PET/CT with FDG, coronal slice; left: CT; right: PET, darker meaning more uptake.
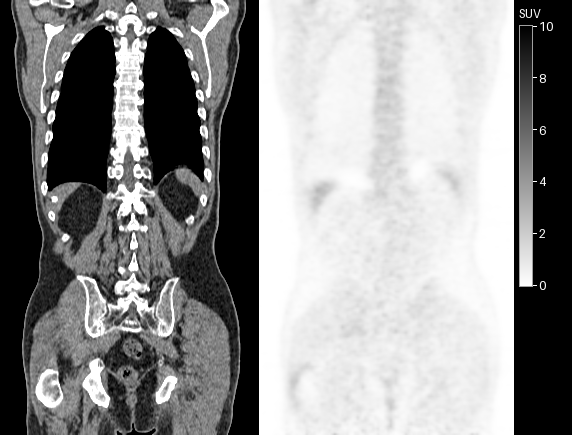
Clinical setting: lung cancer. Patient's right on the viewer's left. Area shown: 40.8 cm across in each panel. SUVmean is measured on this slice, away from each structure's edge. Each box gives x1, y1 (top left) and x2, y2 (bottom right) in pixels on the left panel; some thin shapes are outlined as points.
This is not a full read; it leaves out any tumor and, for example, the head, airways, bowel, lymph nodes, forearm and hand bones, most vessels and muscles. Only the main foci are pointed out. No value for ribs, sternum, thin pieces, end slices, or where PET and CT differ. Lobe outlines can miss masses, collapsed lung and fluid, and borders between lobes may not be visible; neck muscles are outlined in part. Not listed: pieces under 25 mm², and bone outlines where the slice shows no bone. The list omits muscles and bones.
The plane lies in the back part of the trunk.
| Structure | Location | Uptake |
|---|---|---|
| liver | x1=53 y1=182 x2=79 y2=211 | SUVmean 2.3 |
| left lower lobe | x1=143 y1=58 x2=201 y2=181 | SUVmean 0.4, well below the liver |
| right lower lobe | x1=46 y1=67 x2=114 y2=190 | SUVmean 0.4, well below the liver |
| left upper lobe | x1=146 y1=28 x2=187 y2=66 | SUVmean 0.4, well below the liver |
| right upper lobe | x1=62 y1=26 x2=114 y2=89 | SUVmean 0.4, well below the liver |
| spleen | x1=174 y1=167 x2=201 y2=196 | SUVmean 1.6, below the liver |